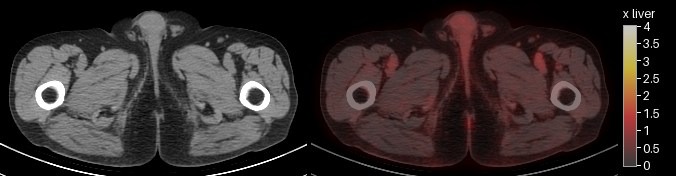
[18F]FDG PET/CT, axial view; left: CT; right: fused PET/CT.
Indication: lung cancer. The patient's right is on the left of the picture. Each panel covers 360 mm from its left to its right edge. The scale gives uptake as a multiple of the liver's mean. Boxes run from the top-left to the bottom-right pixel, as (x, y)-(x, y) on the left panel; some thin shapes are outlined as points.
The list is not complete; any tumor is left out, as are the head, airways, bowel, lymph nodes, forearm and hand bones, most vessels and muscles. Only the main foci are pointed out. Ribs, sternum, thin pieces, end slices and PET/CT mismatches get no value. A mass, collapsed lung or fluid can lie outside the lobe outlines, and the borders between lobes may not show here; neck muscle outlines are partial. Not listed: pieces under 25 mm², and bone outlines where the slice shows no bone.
Upper thighs.
| Structure | Location | Uptake |
|---|---|---|
| left gluteus maximus | (193, 118)-(263, 153) | about 0.3 x liver |
| right gluteus maximus | (46, 116)-(118, 153) | about 0.2 x liver |
| left femur | (239, 81)-(269, 110) | about 0.2 x liver |
| right femur | (35, 80)-(64, 109) | about 0.2 x liver |